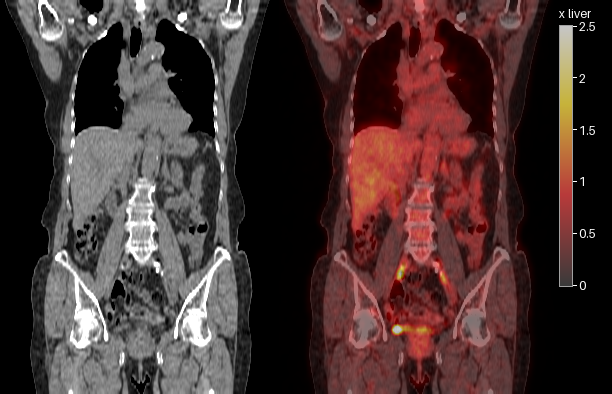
FDG PET/CT, coronal view; left: CT; right: fused PET/CT.
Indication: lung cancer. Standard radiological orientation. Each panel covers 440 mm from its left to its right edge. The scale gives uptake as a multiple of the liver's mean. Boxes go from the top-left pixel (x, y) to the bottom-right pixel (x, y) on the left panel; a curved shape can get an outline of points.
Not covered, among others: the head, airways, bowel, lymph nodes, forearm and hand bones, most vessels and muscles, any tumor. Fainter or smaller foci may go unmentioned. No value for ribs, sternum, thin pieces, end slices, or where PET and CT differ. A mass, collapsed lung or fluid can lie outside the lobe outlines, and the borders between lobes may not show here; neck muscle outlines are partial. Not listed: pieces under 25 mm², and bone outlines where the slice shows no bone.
The plane lies in the middle of the trunk.
On this slice:
- Left adrenal: (161, 159) to (168, 177)
- Liver: (70, 125) to (142, 230); here 1.0 times the whole liver's mean
- Lower lobe of the left lung: (189, 119) to (213, 133)
- Lower lobe of the right lung: (89, 119) to (119, 127) and (75, 125) to (86, 133)
- Middle lobe of the right lung: (75, 97) to (122, 127); about 0.3 x liver
- Upper lobe of the left lung: (156, 22) to (213, 118); about 0.2 x liver
- Upper lobe of the right lung: (75, 25) to (122, 99); about 0.2 x liver
- Pancreas: (171, 163) to (182, 187); about 0.6 x liver
- Stomach with its contents: (164, 138) to (198, 155); about 0.8 x liver
- Heart muscle: outline (172, 106) (182, 106) (190, 116) (189, 127) (183, 133) (162, 133) (160, 130) (160, 128) (165, 128) (166, 131) (177, 131) (178, 128) (182, 128) (185, 124) (184, 116) (180, 112) (176, 112) (176, 109) (172, 108)
- Left atrium: (134, 94) to (168, 124); about 0.7 x liver
- Right atrium: (124, 113) to (141, 127); about 0.8 x liver
- Left ventricle: (161, 109) to (184, 130); about 0.7 x liver
- Aorta: (141, 138) to (160, 177) and (136, 44) to (162, 71); about 0.8 x liver
- Left iliac artery: (151, 263) to (166, 284)
- Left iliac vein: (169, 285) to (176, 305) and (150, 256) to (154, 262)
- Right iliac vein: (121, 253) to (128, 265) and (105, 285) to (112, 299)
- IVC: (116, 150) to (132, 196) and (122, 125) to (139, 143); about 0.8 x liver
- Pulmonary artery: (136, 66) to (162, 87); about 0.8 x liver
- Left gluteus medius: (219, 260) to (235, 321); about 0.3 x liver
- Right gluteus medius: (44, 266) to (65, 330); about 0.3 x liver
- Left gluteus minimus: (208, 278) to (221, 324); about 0.3 x liver
- Right gluteus minimus: (62, 278) to (75, 324); about 0.3 x liver
- Left iliopsoas muscle: outline (157, 210) (163, 213) (168, 222) (168, 227) (179, 250) (185, 277) (188, 278) (192, 272) (197, 272) (206, 263) (210, 263) (199, 284) (186, 296) (183, 296) (175, 285) (171, 284) (164, 271) (159, 252) (158, 222) (155, 218) and (199, 350) to (207, 362); about 0.3 x liver
- Right iliopsoas muscle: outline (117, 210) (121, 210) (122, 216) (119, 262) (104, 293) (101, 296) (94, 296) (89, 288) (83, 284) (78, 272) (85, 272) (86, 275) (96, 274) (99, 256) and (76, 350) to (84, 362); about 0.3 x liver
- Left iliac bone and acetabulum: outline (217, 247) (222, 247) (223, 250) (226, 250) (229, 253) (229, 259) (223, 260) (221, 265) (215, 269) (209, 281) (207, 299) (205, 300) (206, 318) (189, 318) (185, 324) (179, 325) (177, 337) (174, 337) (175, 325) (183, 309) (183, 303) (189, 294) (198, 287) (205, 275) (208, 274) (215, 259); about 0.3 x liver
- Left ischiopubic ramus: (156, 350) to (162, 362)
- Right iliac bone and acetabulum: outline (61, 250) (64, 250) (67, 262) (75, 269) (80, 280) (83, 281) (85, 287) (97, 300) (99, 312) (105, 322) (107, 340) (104, 340) (103, 331) (97, 327) (94, 321) (89, 321) (88, 318) (81, 318) (78, 321) (75, 318) (76, 294) (73, 275) (63, 265) (56, 262) (55, 259) (56, 253) (60, 253); about 0.4 x liver
- Right ischiopubic ramus: (120, 353) to (124, 365)
- Left clavicle: (178, 13) to (185, 21)
- Right clavicle: (88, 16) to (95, 24)
- Left femur: (181, 316) to (211, 346) and (208, 388) to (213, 393); about 0.2 x liver
- Right femur: (70, 316) to (99, 349) and (68, 388) to (72, 393); about 0.2 x liver
- Left humerus: (221, 0) to (242, 30); about 0.1 x liver
- Right humerus: (39, 0) to (62, 40); about 0.2 x liver
- Vertebrae (parts of six levels): (136, 0) to (143, 8) and (139, 181) to (146, 183) and (131, 184) to (153, 205) and (128, 206) to (153, 227) and (128, 228) to (153, 246) and (129, 247) to (154, 262); about 0.8 x liver
- Right ribs: (98, 31) to (106, 40) and (82, 50) to (86, 55) and (75, 75) to (77, 80) and (72, 94) to (74, 99) and (72, 109) to (73, 115) and (72, 122) to (74, 130) and (71, 138) to (74, 146) and (69, 156) to (71, 165) and (67, 175) to (69, 183) and (67, 200) to (69, 209)
- Left ribs: (176, 22) to (184, 33) and (199, 41) to (203, 46) and (210, 59) to (213, 68) and (215, 75) to (217, 83) and (214, 94) to (216, 99) and (213, 106) to (216, 115) and (214, 122) to (217, 133) and (216, 141) to (219, 152) and (221, 163) to (223, 171) and (219, 191) to (222, 199)
There is increased uptake outside the named organs at (120, 269) to (122, 277) (peak above the display maximum of 2.5 x liver). Uptake is also increased at (114, 325) to (123, 334) (peak above the display maximum of 2.5 x liver).